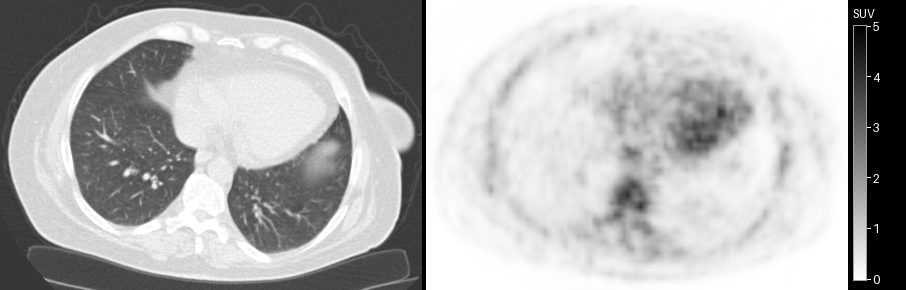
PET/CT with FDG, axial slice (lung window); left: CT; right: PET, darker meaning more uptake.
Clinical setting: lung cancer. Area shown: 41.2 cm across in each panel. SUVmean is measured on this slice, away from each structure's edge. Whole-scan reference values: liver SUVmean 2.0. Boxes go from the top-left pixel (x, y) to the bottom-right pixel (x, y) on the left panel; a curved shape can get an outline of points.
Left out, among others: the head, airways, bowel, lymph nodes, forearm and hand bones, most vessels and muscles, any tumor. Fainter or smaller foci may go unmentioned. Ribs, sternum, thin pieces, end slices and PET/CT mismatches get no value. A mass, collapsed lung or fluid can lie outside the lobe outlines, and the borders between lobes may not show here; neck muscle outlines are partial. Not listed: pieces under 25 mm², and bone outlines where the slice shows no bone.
Thoracic level.
Left lower lobe (227, 143) to (351, 253): SUVmean 0.5, well below the liver. The right lower lobe is at (70, 97) to (195, 225), SUVmean 0.5, well below the liver. The right middle lobe is at (81, 39) to (192, 102), SUVmean 0.3, well below the liver. The left upper lobe is at (316, 108) to (351, 145). Myocardium, outline (307, 91) (319, 97) (325, 106) (320, 124) (282, 156) (261, 161) (247, 155) (236, 138) (236, 117) (290, 94), SUVmean 2.1, similar to the liver. The right atrium is at (176, 89) to (228, 141), SUVmean 1.5, below the liver. The left ventricle is at (243, 102) to (315, 147), SUVmean 3.1, above the liver. The right ventricle is at (204, 72) to (308, 118), SUVmean 1.6, below the liver. Aorta, (207, 157) to (232, 182), SUVmean 1.4, below the liver. Inferior vena cava at (176, 126) to (206, 147). The left deep back muscles are at (204, 234) to (240, 262), SUVmean 1.3. Right deep back muscles, (142, 231) to (192, 253), SUVmean 0.9. The sternum is at (220, 39) to (229, 43). The vertebrae (parts of two levels) are at (167, 176) to (228, 242) and (196, 237) to (202, 250), SUVmean 2.9. Right ribs at (69, 79) to (89, 113) and (62, 140) to (72, 178) and outline (76, 199) (83, 200) (118, 233) (110, 232) (96, 224) (86, 215) and (135, 220) to (159, 233). The left ribs are at (336, 91) to (351, 118) and (350, 149) to (360, 184) and outline (343, 208) (345, 208) (345, 213) (331, 232) (304, 250) (318, 238) (330, 220) and (238, 242) to (268, 261).